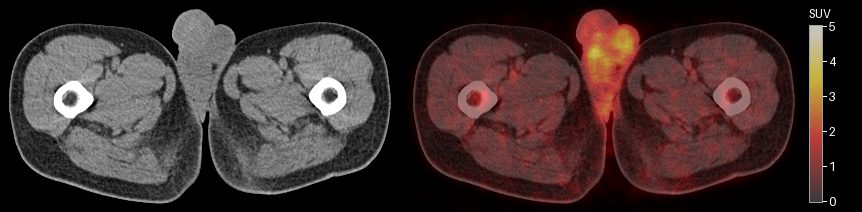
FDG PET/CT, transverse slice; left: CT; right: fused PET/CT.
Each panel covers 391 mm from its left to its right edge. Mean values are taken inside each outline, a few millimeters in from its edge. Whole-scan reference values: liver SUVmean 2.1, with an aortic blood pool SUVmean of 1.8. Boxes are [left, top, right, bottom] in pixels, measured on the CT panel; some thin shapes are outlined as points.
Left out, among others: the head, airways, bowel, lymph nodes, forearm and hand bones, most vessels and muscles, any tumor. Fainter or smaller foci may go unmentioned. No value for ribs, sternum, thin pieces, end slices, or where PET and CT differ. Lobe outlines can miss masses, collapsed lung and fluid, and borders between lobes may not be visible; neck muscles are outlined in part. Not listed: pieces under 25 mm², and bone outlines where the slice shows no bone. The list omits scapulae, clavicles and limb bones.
Upper thighs.
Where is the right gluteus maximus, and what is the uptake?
At [65, 130, 157, 180]; SUVmean about 0.7.
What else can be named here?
Left gluteus maximus: [262, 125, 338, 172]; SUVmean about 0.7